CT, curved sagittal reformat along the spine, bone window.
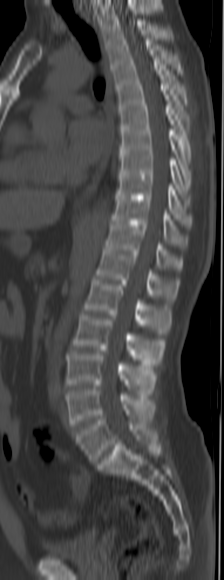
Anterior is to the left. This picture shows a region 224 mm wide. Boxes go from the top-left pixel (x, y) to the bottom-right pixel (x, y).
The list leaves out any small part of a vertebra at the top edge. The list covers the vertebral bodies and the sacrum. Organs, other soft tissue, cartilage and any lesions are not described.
T1: (95, 5) to (114, 24). T2 at (102, 25) to (122, 44). The T3 vertebra is at (109, 45) to (129, 64). T4: (114, 65) to (137, 84). T5 at (118, 85) to (143, 105). The T6 vertebra is at (121, 110) to (148, 129). The T7 vertebra is at (122, 130) to (150, 149). T8 at (120, 150) to (151, 174). T9 at (118, 175) to (151, 199). T10 at (113, 200) to (149, 224). T11 at (107, 225) to (143, 250). The T12 vertebra is at (98, 253) to (134, 280). L1: (86, 283) to (122, 311). L2 at (76, 318) to (112, 346). L3 at (67, 355) to (102, 384). L4 at (68, 390) to (101, 420). L5: (80, 420) to (114, 455). The sacrum and coccyx are at (97, 440) to (189, 569).